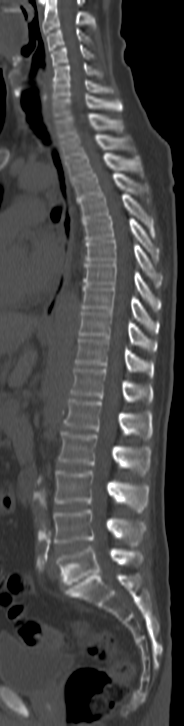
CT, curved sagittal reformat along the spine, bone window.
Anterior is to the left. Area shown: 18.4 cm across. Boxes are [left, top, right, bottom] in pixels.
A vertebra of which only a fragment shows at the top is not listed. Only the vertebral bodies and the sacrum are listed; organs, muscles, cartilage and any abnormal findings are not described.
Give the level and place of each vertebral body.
[{"structure": "C2", "location": "[42, 0, 60, 29] (only partly shown)"}, {"structure": "C3", "location": "[47, 30, 63, 44]"}, {"structure": "C4", "location": "[53, 45, 66, 59]"}, {"structure": "C5", "location": "[53, 60, 68, 77]"}, {"structure": "C6", "location": "[53, 78, 69, 95]"}, {"structure": "C7", "location": "[53, 96, 69, 116]"}, {"structure": "T1", "location": "[57, 120, 74, 135]"}, {"structure": "T2", "location": "[62, 138, 82, 155]"}, {"structure": "T3", "location": "[68, 159, 89, 177]"}, {"structure": "T4", "location": "[73, 177, 98, 197]"}, {"structure": "T5", "location": "[80, 196, 108, 218]"}, {"structure": "T6", "location": "[84, 219, 112, 238]"}, {"structure": "T7", "location": "[87, 240, 115, 260]"}, {"structure": "T8", "location": "[86, 264, 115, 284]"}, {"structure": "T9", "location": "[83, 288, 114, 308]"}, {"structure": "T10", "location": "[80, 315, 111, 335]"}, {"structure": "T11", "location": "[76, 340, 108, 365]"}, {"structure": "T12", "location": "[72, 369, 105, 395]"}, {"structure": "L1", "location": "[66, 400, 100, 428]"}, {"structure": "L2", "location": "[60, 433, 95, 464]"}, {"structure": "L3", "location": "[55, 471, 92, 503]"}, {"structure": "L4", "location": "[54, 510, 92, 542]"}, {"structure": "L5", "location": "[59, 549, 97, 582]"}, {"structure": "sacrum and coccyx", "location": "[65, 570, 161, 716]"}]